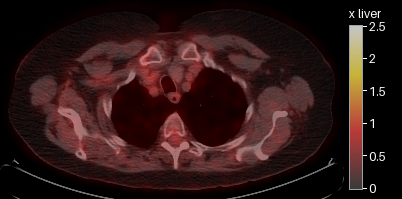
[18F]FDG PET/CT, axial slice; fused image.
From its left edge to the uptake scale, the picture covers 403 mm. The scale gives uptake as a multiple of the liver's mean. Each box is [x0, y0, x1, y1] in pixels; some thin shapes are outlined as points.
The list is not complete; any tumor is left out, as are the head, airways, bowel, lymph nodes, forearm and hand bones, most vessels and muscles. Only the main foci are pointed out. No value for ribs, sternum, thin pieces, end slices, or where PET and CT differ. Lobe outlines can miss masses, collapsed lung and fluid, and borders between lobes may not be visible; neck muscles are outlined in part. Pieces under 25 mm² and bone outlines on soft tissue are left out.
The slice passes through the chest.
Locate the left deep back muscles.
At [180, 152, 200, 165].
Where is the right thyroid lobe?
At [163, 64, 168, 70] and [154, 71, 159, 76].
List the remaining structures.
Right upper lobe: [112, 80, 175, 146]; mean uptake 0.2 times the liver's
Left ribs: [204, 58, 221, 70] and [232, 76, 245, 89] and [246, 105, 252, 120] and outline 240,137 243,138 236,145 223,151 219,149 201,150 194,144 198,143 207,147 217,147 230,143
Right clavicle: [138, 47, 162, 65]; mean uptake 0.4 times the liver's
Left upper lobe: [178, 68, 246, 146]; mean uptake 0.2 times the liver's
Vertebrae (parts of two levels): [164, 115, 184, 137] and [182, 142, 187, 145] and [162, 143, 187, 168] and [190, 148, 200, 155]
Right scapula: outline 59,106 72,108 90,132 97,131 111,145 102,138 84,135 79,142 84,157 79,157 75,153 78,142 73,123 67,116 59,113; mean uptake 0.4 times the liver's
Left clavicle: [181, 44, 202, 60]; mean uptake 0.4 times the liver's
Right deep back muscles: [148, 148, 171, 164]
Left scapula: outline 275,111 286,113 275,120 272,131 262,143 261,148 267,157 260,158 251,149 244,150 238,157 239,147 254,145 269,132
Left thyroid lobe: [169, 63, 183, 82]
Right ribs: [120, 73, 133, 85] and [104, 101, 111, 117] and [113, 136, 125, 145]